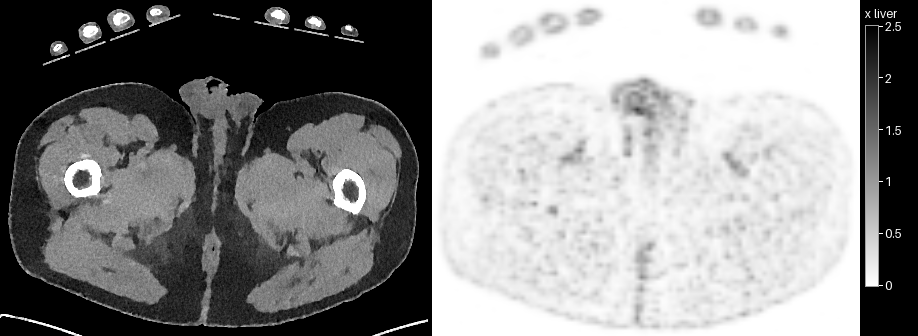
FDG PET/CT, transverse slice; CT on the left, PET in inverted gray scale on the right.
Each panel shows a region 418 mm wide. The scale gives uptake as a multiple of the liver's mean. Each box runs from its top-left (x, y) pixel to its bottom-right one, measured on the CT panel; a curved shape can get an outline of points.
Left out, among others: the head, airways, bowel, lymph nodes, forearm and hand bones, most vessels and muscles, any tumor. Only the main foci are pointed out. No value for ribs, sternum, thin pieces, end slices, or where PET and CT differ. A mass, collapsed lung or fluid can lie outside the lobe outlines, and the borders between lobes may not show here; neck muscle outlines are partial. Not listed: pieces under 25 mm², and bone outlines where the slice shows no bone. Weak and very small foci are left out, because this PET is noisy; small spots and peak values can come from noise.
Level of the upper thighs, below the pelvic bones.
Outlined structures:
Left gluteus maximus: (255, 232) to (374, 308); mean uptake 0.2 times the liver's
Right gluteus maximus: (50, 220) to (159, 299); mean uptake 0.2 times the liver's
Left femur: (333, 168) to (365, 213); mean uptake 0.2 times the liver's
Right femur: (64, 157) to (101, 196); mean uptake 0.3 times the liver's